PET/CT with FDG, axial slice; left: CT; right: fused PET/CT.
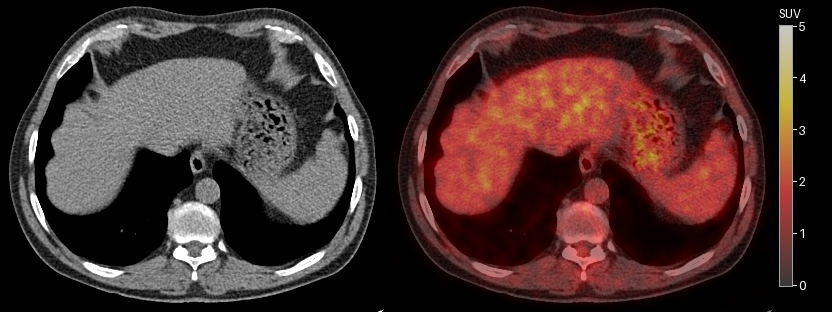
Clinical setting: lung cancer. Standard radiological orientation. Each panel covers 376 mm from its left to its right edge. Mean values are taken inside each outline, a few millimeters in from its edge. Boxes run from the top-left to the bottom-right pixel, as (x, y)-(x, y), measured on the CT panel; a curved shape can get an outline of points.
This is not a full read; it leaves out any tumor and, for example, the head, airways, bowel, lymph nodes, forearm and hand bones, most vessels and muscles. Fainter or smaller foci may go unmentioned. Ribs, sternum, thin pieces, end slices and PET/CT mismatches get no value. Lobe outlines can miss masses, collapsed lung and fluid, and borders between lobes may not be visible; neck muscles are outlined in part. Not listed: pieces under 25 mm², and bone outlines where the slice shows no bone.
Lower chest and upper abdomen.
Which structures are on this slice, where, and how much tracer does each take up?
[{"structure": "liver", "location": "(46, 58)-(245, 213)", "uptake": "SUVmean 1.9"}, {"structure": "left lower lobe", "location": "(214, 161)-(354, 265) and (346, 128)-(353, 154) and (335, 106)-(347, 125)", "uptake": "SUVmean 0.3, well below the liver"}, {"structure": "right lower lobe", "location": "outline (63, 104) (59, 123) (48, 138) (53, 153) (44, 162) (43, 191) (51, 205) (64, 214) (86, 217) (110, 208) (123, 191) (141, 151) (166, 158) (187, 152) (191, 180) (171, 198) (165, 214) (167, 227) (159, 244) (133, 264) (101, 264) (75, 253) (55, 233) (44, 214) (35, 182) (38, 134) (47, 111)", "uptake": "SUVmean 0.4, well below the liver"}, {"structure": "right middle lobe", "location": "(49, 55)-(91, 108)", "uptake": "SUVmean 0.2, well below the liver"}, {"structure": "spleen", "location": "(258, 129)-(347, 220)", "uptake": "SUVmean 1.7, similar to the liver"}, {"structure": "stomach", "location": "(235, 83)-(296, 182)", "uptake": "SUVmean 1.9, similar to the liver"}, {"structure": "aorta", "location": "(195, 178)-(219, 203)", "uptake": "SUVmean 1.3, below the liver"}, {"structure": "inferior vena cava", "location": "(141, 137)-(177, 156)", "uptake": "SUVmean 1.4, below the liver"}, {"structure": "left deep back muscles", "location": "(200, 263)-(263, 290)", "uptake": "SUVmean 0.9"}, {"structure": "right deep back muscles", "location": "(132, 261)-(188, 288)", "uptake": "SUVmean 1.0"}, {"structure": "vertebrae (parts of three levels)", "location": "(184, 203)-(211, 214) and (177, 237)-(211, 242) and (203, 246)-(213, 254) and (177, 248)-(187, 253) and (174, 252)-(214, 268) and (192, 272)-(196, 279)"}, {"structure": "right ribs", "location": "(57, 55)-(76, 77) and (29, 132)-(37, 162) and (31, 194)-(48, 231) and (84, 263)-(122, 276)"}, {"structure": "left ribs", "location": "(320, 63)-(336, 85) and (348, 117)-(357, 139) and (351, 178)-(360, 211) and (219, 241)-(224, 249) and (275, 252)-(324, 274)"}]